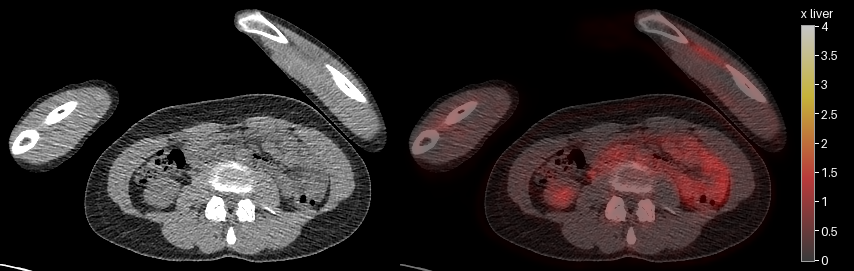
PET/CT with FDG, transverse slice; CT on the left, PET fused with CT on the right.
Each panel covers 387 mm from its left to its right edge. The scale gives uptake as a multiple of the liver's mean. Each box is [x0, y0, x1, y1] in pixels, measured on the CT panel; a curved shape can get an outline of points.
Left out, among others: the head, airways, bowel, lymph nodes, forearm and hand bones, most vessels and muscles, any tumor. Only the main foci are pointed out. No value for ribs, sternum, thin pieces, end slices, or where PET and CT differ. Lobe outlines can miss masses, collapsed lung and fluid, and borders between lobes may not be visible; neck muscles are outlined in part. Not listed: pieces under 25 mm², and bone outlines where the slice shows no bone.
Abdominal level.
On this slice:
Right kidney: [143, 177, 180, 209]
Aorta: [235, 148, 249, 161]
Left paraspinal muscles: [239, 214, 295, 251]; about 0.2 x liver
Right paraspinal muscles: [165, 212, 224, 250]; about 0.2 x liver
Left psoas muscle: [257, 172, 278, 205]; about 0.2 x liver
Right psoas muscle: [177, 171, 207, 205]; about 0.3 x liver
Vertebrae (parts of two levels): [214, 183, 245, 191] and [205, 197, 222, 217] and [239, 200, 255, 221] and [211, 206, 225, 221] and [237, 208, 248, 221] and [226, 229, 235, 244]